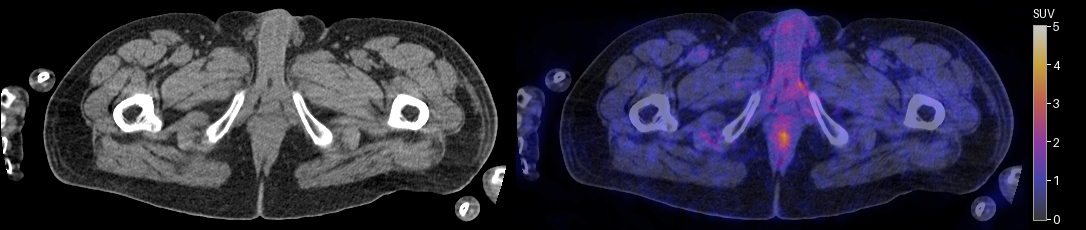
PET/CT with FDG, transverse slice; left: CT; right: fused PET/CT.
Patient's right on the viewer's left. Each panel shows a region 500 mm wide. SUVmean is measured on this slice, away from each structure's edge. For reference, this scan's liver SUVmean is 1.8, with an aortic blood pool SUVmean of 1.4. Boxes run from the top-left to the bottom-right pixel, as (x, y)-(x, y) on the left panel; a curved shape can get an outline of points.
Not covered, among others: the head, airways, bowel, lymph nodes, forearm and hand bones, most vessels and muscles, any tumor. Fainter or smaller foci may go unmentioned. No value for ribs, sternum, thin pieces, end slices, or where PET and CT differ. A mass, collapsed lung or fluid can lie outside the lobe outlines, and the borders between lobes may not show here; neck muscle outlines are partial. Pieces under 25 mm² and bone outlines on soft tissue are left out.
Pelvic level.
[{"structure": "left gluteus maximus", "location": "(298, 140)-(436, 189)", "uptake": "SUVmean 0.5"}, {"structure": "right gluteus maximus", "location": "(98, 140)-(227, 184)", "uptake": "SUVmean 0.6"}, {"structure": "left inferior pubic (ischiopubic) ramus and ischium", "location": "outline (293, 92) (300, 93) (307, 111) (331, 132) (331, 141) (326, 146) (315, 143) (305, 128) (293, 100)", "uptake": "SUVmean 0.9"}, {"structure": "right inferior pubic (ischiopubic) ramus and ischium", "location": "outline (241, 90) (244, 92) (243, 100) (228, 129) (212, 143) (207, 129) (226, 114) (236, 93)", "uptake": "SUVmean 0.6"}, {"structure": "left femur", "location": "(387, 94)-(428, 129)", "uptake": "SUVmean 0.6"}, {"structure": "right femur", "location": "(113, 93)-(161, 132)", "uptake": "SUVmean 0.6"}]